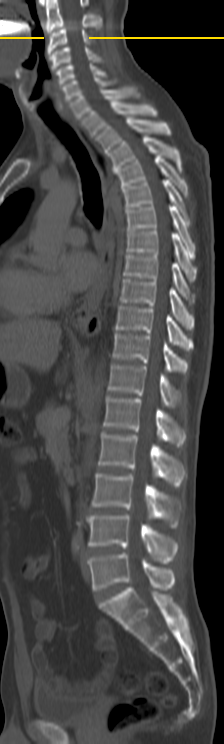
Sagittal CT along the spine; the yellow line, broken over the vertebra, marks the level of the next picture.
The slice is at C3.
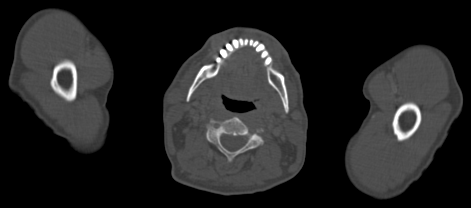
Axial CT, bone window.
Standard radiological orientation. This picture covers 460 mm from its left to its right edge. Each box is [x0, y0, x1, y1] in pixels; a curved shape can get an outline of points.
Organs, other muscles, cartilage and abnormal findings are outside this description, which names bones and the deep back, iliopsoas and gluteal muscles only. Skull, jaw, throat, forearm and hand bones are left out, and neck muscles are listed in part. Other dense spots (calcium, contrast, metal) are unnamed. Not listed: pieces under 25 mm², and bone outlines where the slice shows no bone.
| Structure | Location |
|---|---|
| C3 vertebra | [206, 118, 262, 160] |
| left humerus | [392, 100, 421, 141] |
| right humerus | [51, 58, 77, 102] |